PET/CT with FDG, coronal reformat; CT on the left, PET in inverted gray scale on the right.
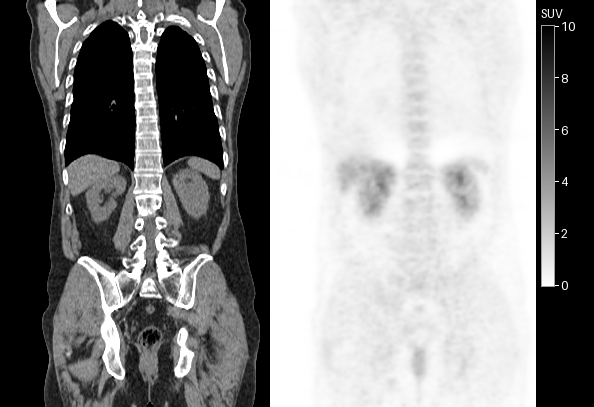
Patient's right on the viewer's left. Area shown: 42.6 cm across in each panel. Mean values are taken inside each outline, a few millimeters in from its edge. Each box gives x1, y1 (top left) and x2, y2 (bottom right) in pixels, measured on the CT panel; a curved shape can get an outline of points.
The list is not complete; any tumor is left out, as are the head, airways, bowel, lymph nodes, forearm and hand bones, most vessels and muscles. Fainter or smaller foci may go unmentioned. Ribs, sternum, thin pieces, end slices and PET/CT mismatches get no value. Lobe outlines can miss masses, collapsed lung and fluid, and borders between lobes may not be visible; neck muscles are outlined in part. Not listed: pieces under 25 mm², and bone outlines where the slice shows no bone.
The plane lies in the back part of the trunk.
Left kidney x1=173 y1=169 x2=208 y2=218: SUVmean 3.0. The right kidney is at x1=85 y1=174 x2=125 y2=220, SUVmean 2.9. Liver x1=68 y1=156 x2=119 y2=194: SUVmean 2.4. The left lower lobe is at x1=156 y1=43 x2=222 y2=166, SUVmean 0.4. The right lower lobe is at x1=65 y1=58 x2=134 y2=168, SUVmean 0.5. Left upper lobe, x1=160 y1=26 x2=203 y2=61, SUVmean 0.5. Right upper lobe, x1=72 y1=21 x2=130 y2=93, SUVmean 0.4. The spleen is at x1=187 y1=156 x2=220 y2=179, SUVmean 1.3. Left deep back muscles, x1=143 y1=0 x2=163 y2=18, SUVmean 0.8. Right deep back muscles x1=117 y1=0 x2=137 y2=18: SUVmean 0.9. Left gluteus maximus x1=201 y1=300 x2=245 y2=406: SUVmean 0.6. Right gluteus maximus, x1=62 y1=371 x2=77 y2=406 and x1=56 y1=317 x2=61 y2=333 and x1=56 y1=339 x2=62 y2=350, SUVmean 0.5. Left gluteus medius, x1=196 y1=263 x2=224 y2=323, SUVmean 0.7. The right gluteus medius is at x1=59 y1=264 x2=94 y2=335, SUVmean 0.7. Left psoas x1=164 y1=180 x2=180 y2=228: SUVmean 0.8. Right psoas x1=115 y1=186 x2=133 y2=247: SUVmean 0.8. Left ilium, outline 201,253 206,253 211,258 202,263 195,274 194,301 189,308 179,307 176,304 178,303 183,270, SUVmean 1.1. Left hip bone x1=174 y1=326 x2=192 y2=376: SUVmean 0.8. The right ilium and ischium are at outline 80,257 88,257 107,272 114,274 112,278 116,285 120,307 113,308 109,316 114,323 118,338 118,359 124,371 121,380 108,372 102,359 105,343 101,337 101,323 104,320 101,293 93,276 81,263 77,262, SUVmean 1.1. The sacrum is at x1=158 y1=268 x2=181 y2=305 and x1=115 y1=270 x2=140 y2=305 and x1=139 y1=278 x2=159 y2=297, SUVmean 1.2. The left scapula is at outline 215,0 224,0 215,25 220,36 222,48 224,51 225,63 227,68 227,82 225,80 221,45 217,30 214,29 209,23 202,22 198,18 202,17 204,21 209,21 213,18 216,7, SUVmean 0.6. The right scapula is at outline 46,0 54,0 56,14 62,23 69,23 71,19 75,19 70,25 61,30 57,39 57,85 54,66 56,39 59,30 45,7, SUVmean 0.6. The vertebrae (parts of 17 levels) are at x1=138 y1=0 x2=141 y2=7 and x1=137 y1=11 x2=145 y2=20 and x1=123 y1=13 x2=161 y2=29 and x1=134 y1=28 x2=153 y2=46 and x1=134 y1=47 x2=152 y2=63 and x1=134 y1=62 x2=151 y2=76 and x1=134 y1=77 x2=151 y2=91 and x1=135 y1=90 x2=154 y2=104 and x1=135 y1=105 x2=156 y2=119 and x1=135 y1=120 x2=158 y2=134 and x1=135 y1=137 x2=159 y2=151 and x1=134 y1=154 x2=161 y2=170 and x1=134 y1=174 x2=161 y2=192 and x1=135 y1=195 x2=161 y2=215 and x1=135 y1=218 x2=142 y2=230 and x1=156 y1=218 x2=165 y2=228 and x1=156 y1=233 x2=175 y2=248 and x1=131 y1=236 x2=145 y2=250 and x1=156 y1=249 x2=177 y2=267 and x1=123 y1=251 x2=145 y2=267, SUVmean 1.5. Right ribs: x1=113 y1=17 x2=123 y2=23 and x1=82 y1=24 x2=94 y2=35 and x1=129 y1=30 x2=133 y2=37 and x1=73 y1=41 x2=81 y2=53 and x1=132 y1=45 x2=133 y2=50 and x1=68 y1=58 x2=75 y2=68 and x1=66 y1=75 x2=71 y2=87 and x1=65 y1=94 x2=71 y2=106 and x1=63 y1=114 x2=69 y2=127 and x1=59 y1=139 x2=64 y2=153 and x1=63 y1=169 x2=67 y2=185 and x1=66 y1=204 x2=70 y2=213. Left ribs: x1=166 y1=15 x2=189 y2=25 and x1=156 y1=28 x2=162 y2=35 and x1=195 y1=34 x2=203 y2=44 and x1=153 y1=43 x2=156 y2=52 and x1=202 y1=53 x2=209 y2=61 and x1=207 y1=69 x2=214 y2=82 and x1=210 y1=86 x2=217 y2=100 and x1=214 y1=105 x2=220 y2=119 and x1=220 y1=128 x2=224 y2=140 and x1=223 y1=154 x2=227 y2=166 and x1=221 y1=184 x2=225 y2=194.
On PET there is increased uptake at x1=185 y1=173 x2=192 y2=185 and x1=190 y1=197 x2=194 y2=203, in or next to the left kidney (brightest of these: peak SUV 5.3 in this picture). On PET there is increased uptake at x1=101 y1=204 x2=105 y2=209 and x1=107 y1=173 x2=115 y2=190, in or next to the right kidney (highest among them: peak SUV 5.2 in this picture).